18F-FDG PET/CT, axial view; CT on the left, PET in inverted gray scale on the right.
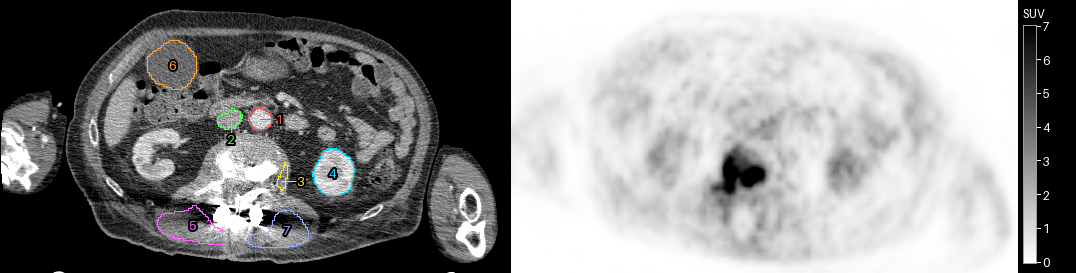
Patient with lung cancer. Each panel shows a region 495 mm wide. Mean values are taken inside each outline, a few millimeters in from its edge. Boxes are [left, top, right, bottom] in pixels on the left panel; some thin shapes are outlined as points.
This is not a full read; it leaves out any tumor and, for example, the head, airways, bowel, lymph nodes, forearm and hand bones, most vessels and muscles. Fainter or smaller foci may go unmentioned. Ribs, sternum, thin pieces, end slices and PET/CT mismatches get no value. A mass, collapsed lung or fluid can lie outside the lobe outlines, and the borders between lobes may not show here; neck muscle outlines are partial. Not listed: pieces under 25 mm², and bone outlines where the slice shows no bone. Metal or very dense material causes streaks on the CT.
Abdominal level.
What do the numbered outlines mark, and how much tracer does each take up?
1: aorta, SUVmean about 2.4
2: inferior vena cava, SUVmean about 1.6
3: left psoas
4: left kidney, SUVmean about 2.7
5: right deep back muscles, SUVmean about 1.3
6: gallbladder, SUVmean about 0.9
7: left deep back muscles, SUVmean about 1.3
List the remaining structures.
Right kidney: [132, 128, 179, 179]; SUVmean about 2.2
Liver: [103, 76, 136, 147]
Pancreas: [232, 94, 265, 106]
Stomach: [241, 57, 288, 79]
Right psoas: [200, 150, 214, 179]
Right humerus: [2, 130, 36, 189]; SUVmean about 0.6
Vertebra: [217, 151, 276, 180] and [196, 181, 221, 194] and [235, 188, 264, 209]; overlapped by the focus
Right ribs: [89, 120, 97, 143] and [107, 178, 121, 194]
Left rib: [363, 204, 381, 218]
Focal uptake at the edge of the spine, at [201, 147, 255, 198]: peak over SUV 7, where the scale ends.